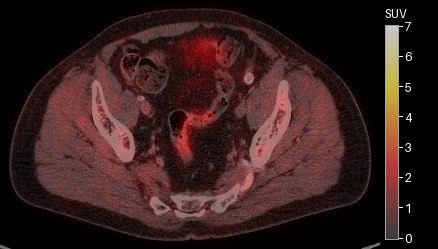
18F-FDG PET/CT, axial view; fused image.
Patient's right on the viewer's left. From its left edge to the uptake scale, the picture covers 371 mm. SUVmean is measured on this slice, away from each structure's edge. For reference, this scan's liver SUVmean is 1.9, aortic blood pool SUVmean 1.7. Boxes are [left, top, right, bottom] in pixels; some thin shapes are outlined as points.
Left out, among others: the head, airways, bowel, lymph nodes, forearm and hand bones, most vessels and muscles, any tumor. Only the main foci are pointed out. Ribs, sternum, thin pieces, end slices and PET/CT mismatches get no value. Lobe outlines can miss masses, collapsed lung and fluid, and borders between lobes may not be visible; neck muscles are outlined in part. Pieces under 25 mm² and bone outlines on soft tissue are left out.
Pelvis.
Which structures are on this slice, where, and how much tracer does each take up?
On this slice:
- Left iliac artery: [244, 76, 251, 83]
- Right iliac artery: [138, 96, 143, 101]
- Left iliac vein: [235, 104, 245, 118]
- Right iliac vein: [141, 101, 151, 114]
- Left gluteus maximus: outline 332,152 336,153 337,174 322,189 290,198 242,220 230,217 233,205 245,201 275,179 291,175; SUVmean about 0.8
- Right gluteus maximus: [39, 153, 152, 221]; SUVmean about 0.8
- Left gluteus medius: [273, 79, 337, 172]; SUVmean about 1.0
- Right gluteus medius: [41, 82, 92, 158] and [104, 165, 114, 172]; SUVmean about 0.9
- Left gluteus minimus: [277, 79, 308, 149]; SUVmean about 1.0
- Right gluteus minimus: outline 78,78 85,79 88,87 89,118 108,142 112,154 96,147 73,117; SUVmean about 1.2
- Left iliopsoas: [244, 62, 282, 126]; SUVmean about 0.9
- Right iliopsoas: [96, 67, 137, 124]; SUVmean about 0.9
- Left ilium: outline 283,79 288,82 291,107 288,126 272,147 268,160 252,173 251,184 241,191 241,184 249,171 244,161 250,161 250,144 261,125 272,115 277,104 278,85; SUVmean about 1.4
- Right ilium: [92, 79, 134, 161]; SUVmean about 1.2
- Sacrum: [170, 184, 239, 217] and [150, 196, 169, 214]; SUVmean about 0.7